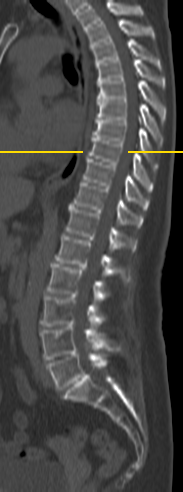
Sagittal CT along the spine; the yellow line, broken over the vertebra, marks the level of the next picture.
The line runs through the body of T9.
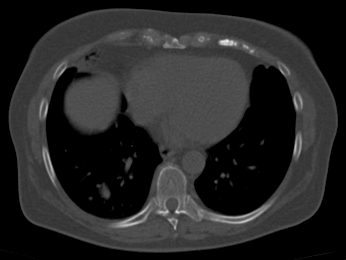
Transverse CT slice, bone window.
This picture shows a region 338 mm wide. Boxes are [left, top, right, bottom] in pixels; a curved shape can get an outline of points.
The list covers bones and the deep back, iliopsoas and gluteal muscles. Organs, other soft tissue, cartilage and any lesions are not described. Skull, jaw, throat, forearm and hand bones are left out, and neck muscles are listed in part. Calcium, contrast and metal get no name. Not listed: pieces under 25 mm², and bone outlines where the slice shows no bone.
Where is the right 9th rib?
Outline 153,198 156,199 156,206 143,221 128,226 112,226 112,224 120,223 120,221 141,212.
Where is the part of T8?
At [167, 218, 177, 228].
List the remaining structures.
Left deep back muscles: [178, 218, 220, 235]
Right deep back muscles: [132, 218, 169, 237]
Left 9th rib: outline 188,196 206,212 223,216 246,215 271,203 246,222 227,223 210,220 199,214 188,205
Right 8th rib: [43, 147, 57, 188]
Left 8th rib: [293, 133, 300, 160]
Right 6th rib: [53, 62, 66, 80]
T9 vertebra: [155, 166, 200, 220]
Sternum: [160, 36, 185, 47]
Left 6th rib: [278, 62, 289, 77]
Right 7th rib: [39, 99, 46, 120]
Left 5th rib: [247, 47, 256, 54]
Left 7th rib: [293, 92, 302, 111]